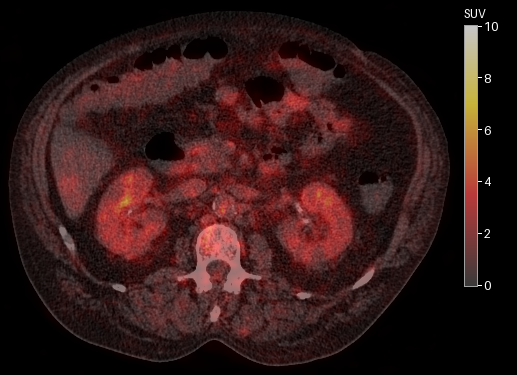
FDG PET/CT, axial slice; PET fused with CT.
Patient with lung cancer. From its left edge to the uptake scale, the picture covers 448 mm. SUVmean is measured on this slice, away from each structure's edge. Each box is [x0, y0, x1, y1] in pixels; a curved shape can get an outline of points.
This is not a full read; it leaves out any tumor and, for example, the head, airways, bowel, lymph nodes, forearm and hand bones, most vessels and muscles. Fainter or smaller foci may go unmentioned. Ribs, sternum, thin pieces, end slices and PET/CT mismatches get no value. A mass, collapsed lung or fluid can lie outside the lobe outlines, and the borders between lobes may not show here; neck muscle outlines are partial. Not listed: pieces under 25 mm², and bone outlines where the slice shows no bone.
Abdominal level.
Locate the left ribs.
At [353, 267, 373, 288] and [297, 292, 310, 297].
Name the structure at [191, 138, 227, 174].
Pancreas, SUVmean 1.8.
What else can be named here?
Vertebrae (parts of two levels): outline 214,224 235,232 239,266 245,272 259,276 259,279 243,279 238,292 234,292 233,283 228,279 231,266 224,259 213,259 206,264 204,269 209,277 199,292 192,277 177,279 197,268 197,236 and [205, 281, 210, 289] and [225, 281, 230, 291] and [211, 306, 219, 320]; SUVmean 2.6
Left psoas: [248, 233, 270, 268]; SUVmean 1.2
Right kidney: [96, 167, 166, 254]; SUVmean 3.0
Aorta: [213, 193, 235, 217]; SUVmean 2.7
Right psoas: [176, 238, 189, 265]; SUVmean 1.0
Right deep back muscles: [133, 284, 209, 334]; SUVmean 1.0
Left kidney: [276, 181, 352, 266]; SUVmean 2.9
Right ribs: [59, 226, 73, 249] and [113, 284, 124, 291]
Left deep back muscles: [225, 283, 299, 337]; SUVmean 0.9
Liver: [51, 126, 112, 219]; SUVmean 1.3
Inferior vena cava: [180, 178, 206, 197]; SUVmean 2.4
Increased uptake in or close to the left kidney lies at [316, 190, 321, 198] and [324, 196, 331, 206]; brightest of these: peak SUV 5.1 in this picture. Increased uptake in or close to the right kidney lies at [114, 190, 133, 213] and [126, 176, 132, 182]; highest among them: peak SUV 5.8 in this picture.